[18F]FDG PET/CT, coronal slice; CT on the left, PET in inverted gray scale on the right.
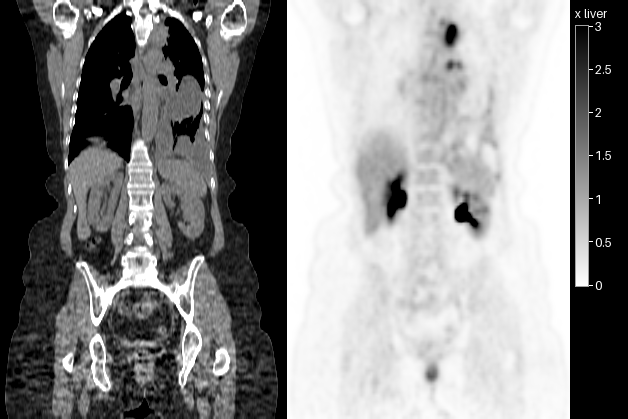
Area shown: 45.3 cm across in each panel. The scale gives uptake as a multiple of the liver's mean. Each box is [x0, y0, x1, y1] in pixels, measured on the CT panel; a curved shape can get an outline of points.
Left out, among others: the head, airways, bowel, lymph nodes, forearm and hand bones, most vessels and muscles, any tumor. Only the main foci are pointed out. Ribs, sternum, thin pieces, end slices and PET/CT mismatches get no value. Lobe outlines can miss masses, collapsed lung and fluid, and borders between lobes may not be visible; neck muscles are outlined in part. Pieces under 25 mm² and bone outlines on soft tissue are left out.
The plane lies in the middle of the trunk.
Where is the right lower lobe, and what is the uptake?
At [68, 94, 132, 162]; mean uptake 0.4 times the liver's.
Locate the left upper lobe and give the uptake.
At [165, 19, 204, 90]; mean uptake 0.3 times the liver's.
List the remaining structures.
Right gluteus medius: [68, 269, 87, 337]; mean uptake 0.3 times the liver's
Left kidney: [162, 184, 204, 240]; mean uptake 1.3 times the liver's
Left ribs: [175, 13, 178, 15] and [154, 13, 158, 21] and [195, 38, 199, 46] and [203, 56, 205, 65] and [205, 75, 208, 80] and [205, 91, 210, 96] and [205, 100, 209, 108] and [204, 116, 208, 124] and [205, 131, 209, 140] and [210, 153, 213, 162] and [211, 178, 214, 187]
Left femur: [213, 350, 229, 374]; mean uptake 0.1 times the liver's
Right middle lobe: [78, 81, 110, 105]
Left gluteus medius: [195, 266, 228, 346]; mean uptake 0.3 times the liver's
Sacrum: outline 123,272 156,272 157,280 160,281 163,288 175,285 174,296 170,299 160,287 133,287 132,284 127,284 126,287 119,287 112,294 110,302 107,302 104,288 115,288 118,281 121,280; mean uptake 0.5 times the liver's
Vertebrae (parts of 11 levels): [136, 0, 141, 2] and [148, 0, 157, 2] and [124, 0, 140, 12] and [149, 3, 164, 12] and [134, 9, 151, 30] and [135, 28, 148, 43] and [135, 141, 142, 146] and [129, 147, 150, 165] and [127, 169, 153, 187] and [128, 191, 153, 208] and [129, 213, 151, 230] and [124, 235, 132, 243] and [144, 235, 152, 243] and [142, 247, 145, 249] and [122, 253, 155, 271]; mean uptake 0.7 times the liver's
Right hip bone: [89, 335, 109, 393]; mean uptake 0.4 times the liver's
Left ilium, acetabulum and ischium: [174, 256, 203, 387]; mean uptake 0.4 times the liver's
Right kidney: [88, 172, 123, 234]; mean uptake 1.4 times the liver's
Liver: [69, 147, 121, 240] and [90, 138, 98, 143]; here 1.1 times the whole liver's mean
Left humerus: [221, 0, 245, 37]; mean uptake 0.2 times the liver's
Right humerus: [53, 0, 78, 30]; mean uptake 0.2 times the liver's
Right adrenal gland: [121, 163, 123, 168]
Right ribs: [104, 6, 120, 24] and [127, 9, 131, 15] and [88, 38, 93, 46] and [80, 59, 83, 68] and [76, 78, 79, 87] and [73, 94, 77, 99] and [72, 106, 75, 115] and [69, 119, 74, 127] and [66, 134, 68, 143] and [65, 159, 67, 168] and [68, 184, 70, 193] and [74, 206, 75, 212]
Right upper lobe: [80, 13, 134, 87]; mean uptake 0.2 times the liver's
Left iliacus: [177, 266, 186, 280]
Left clavicle: [193, 13, 200, 21]
Left psoas: [154, 178, 170, 255]; mean uptake 0.3 times the liver's
Right ilium: outline 76,263 85,263 95,284 103,291 106,309 98,324 94,324 92,321 88,288 85,278 80,269 77,268; mean uptake 0.5 times the liver's
Left gluteus minimus: [200, 325, 207, 337]
Left scapula: [220, 31, 230, 40] and [206, 16, 211, 27] and [219, 94, 221, 99]
Right iliacus: [92, 269, 101, 280]
Right scapula: [62, 25, 75, 40] and [86, 13, 90, 18]
Aorta: [142, 91, 158, 143] and [145, 47, 161, 87]; mean uptake 0.8 times the liver's
Left gluteus maximus: [214, 381, 232, 418] and [225, 322, 230, 343]; mean uptake 0.2 times the liver's
Left lower lobe: [173, 119, 199, 140]; mean uptake 0.5 times the liver's
Spleen: [159, 159, 207, 196]; mean uptake 0.9 times the liver's
Right femur: [63, 353, 72, 371]
Right clavicle: [92, 6, 101, 15]
Right gluteus maximus: [54, 369, 72, 415] and [56, 310, 68, 355]; mean uptake 0.3 times the liver's
Right psoas: [111, 181, 126, 249]; mean uptake 0.4 times the liver's
Increased uptake in or close to the left kidney lies at [167, 194, 191, 227]; peak above 3 times the liver's mean, the top of the scale. Increased uptake in or close to the right kidney lies at [99, 175, 119, 218]; peak above 3 times the liver's mean, the top of the scale.
A focus of increased uptake lies in the chest, left of the midline, next to the left upper lobe, at [154, 22, 171, 46]; peak above 3 times the liver's mean, the top of the scale. A focus of increased uptake lies in the chest, left of the midline, next to the left upper lobe and the aorta, at [161, 59, 174, 68]; peak uptake 2.3 times the liver's mean.